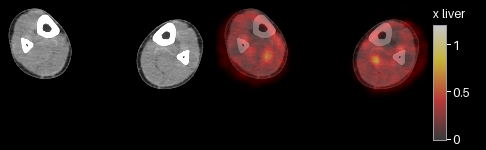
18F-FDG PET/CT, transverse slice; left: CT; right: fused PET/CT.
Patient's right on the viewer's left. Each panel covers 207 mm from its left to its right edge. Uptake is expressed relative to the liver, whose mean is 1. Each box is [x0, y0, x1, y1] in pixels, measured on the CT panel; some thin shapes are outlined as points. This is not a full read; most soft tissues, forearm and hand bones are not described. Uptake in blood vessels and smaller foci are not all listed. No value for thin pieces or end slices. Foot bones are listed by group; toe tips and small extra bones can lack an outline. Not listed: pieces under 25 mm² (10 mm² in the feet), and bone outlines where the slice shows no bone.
Lower legs.
On this slice:
- Left fibula: [177, 50, 189, 64]
- Right fibula: [21, 38, 32, 52]
- Left tibia: [153, 22, 175, 46]; about 0.2 x liver
- Right tibia: [37, 14, 58, 38]; about 0.2 x liver